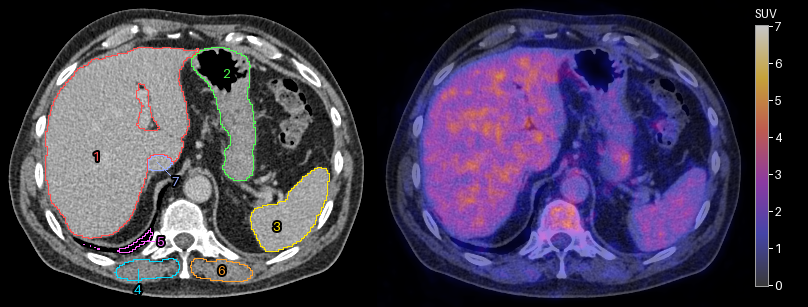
PET/CT with FDG, axial slice; CT on the left, PET fused with CT on the right.
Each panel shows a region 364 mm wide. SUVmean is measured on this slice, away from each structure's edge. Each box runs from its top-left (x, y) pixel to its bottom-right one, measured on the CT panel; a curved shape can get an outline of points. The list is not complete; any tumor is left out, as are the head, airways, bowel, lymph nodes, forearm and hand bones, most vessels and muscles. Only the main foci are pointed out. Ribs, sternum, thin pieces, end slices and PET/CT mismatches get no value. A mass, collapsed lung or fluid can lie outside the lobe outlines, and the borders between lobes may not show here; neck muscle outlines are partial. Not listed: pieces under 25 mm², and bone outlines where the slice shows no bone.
The slice passes through the abdomen.
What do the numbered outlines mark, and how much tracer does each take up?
1: liver, SUVmean 2.9
2: stomach, SUVmean 1.4
3: spleen, SUVmean 2.2
4: right deep back muscles, SUVmean 1.2
5: right lower lobe
6: left deep back muscles, SUVmean 1.1
7: inferior vena cava, SUVmean 2.9
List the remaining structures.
Right adrenal gland: (144, 173) to (153, 192)
Aorta: (184, 175) to (210, 201); SUVmean 1.9
Portal and splenic vein: (137, 90) to (150, 127) and (260, 185) to (281, 200)
Vertebrae (parts of two levels): (151, 201) to (217, 258) and (180, 258) to (187, 277); SUVmean 3.0
Right ribs: (57, 62) to (76, 83) and (36, 116) to (44, 134) and (36, 162) to (41, 186) and (45, 210) to (62, 238) and (142, 233) to (162, 254) and (87, 253) to (112, 264)
Left ribs: (294, 61) to (320, 84) and (331, 107) to (340, 124) and (336, 151) to (341, 170) and (319, 201) to (332, 227) and (205, 232) to (238, 258) and (268, 247) to (298, 263)